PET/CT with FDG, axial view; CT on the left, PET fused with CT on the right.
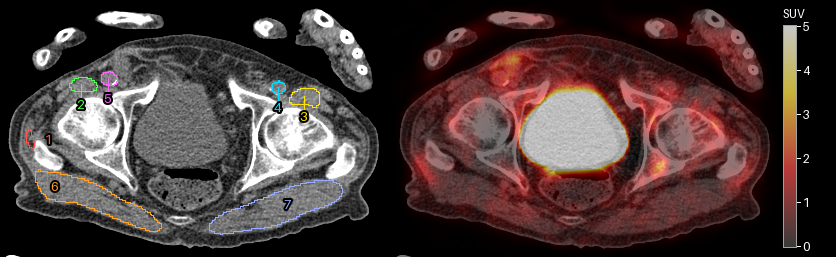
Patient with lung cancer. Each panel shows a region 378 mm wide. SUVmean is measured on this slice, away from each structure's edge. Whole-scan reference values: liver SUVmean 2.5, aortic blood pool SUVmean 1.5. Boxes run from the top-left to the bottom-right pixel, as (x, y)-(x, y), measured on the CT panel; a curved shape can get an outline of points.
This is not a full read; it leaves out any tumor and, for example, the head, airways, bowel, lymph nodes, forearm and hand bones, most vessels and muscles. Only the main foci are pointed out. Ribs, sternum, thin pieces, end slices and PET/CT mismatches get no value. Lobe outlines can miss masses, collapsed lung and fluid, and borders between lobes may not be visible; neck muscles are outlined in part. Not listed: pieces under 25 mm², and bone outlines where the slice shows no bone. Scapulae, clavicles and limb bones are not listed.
Pelvis.
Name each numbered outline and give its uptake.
1: right gluteus medius
2: right iliopsoas, SUVmean about 0.8
3: left iliopsoas, SUVmean about 0.7
4: left iliac or femoral artery
5: right iliac or femoral artery
6: right gluteus maximus, SUVmean about 0.7
7: left gluteus maximus, SUVmean about 0.6
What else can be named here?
Left iliac or femoral vein: (258, 83)-(271, 93)
Right iliac or femoral vein: (117, 78)-(127, 87)
Left hip bone: outline (229, 78) (240, 88) (279, 103) (274, 113) (262, 118) (257, 134) (263, 145) (267, 146) (267, 143) (293, 162) (288, 170) (265, 177) (241, 191) (240, 185) (252, 161) (252, 120) (251, 115) (232, 99); SUVmean about 1.4
Right hip bone: outline (155, 78) (159, 80) (156, 93) (147, 104) (140, 105) (133, 112) (128, 126) (124, 154) (131, 174) (129, 187) (107, 168) (89, 161) (85, 152) (110, 142) (117, 126) (120, 129) (123, 125) (121, 112) (106, 102) (109, 102) (109, 95) (144, 88); SUVmean about 0.8
Coccyx or lowest sacrum: (171, 215)-(191, 224)
There is increased uptake at (129, 90)-(236, 170) (peak over SUV 5, where the scale ends).